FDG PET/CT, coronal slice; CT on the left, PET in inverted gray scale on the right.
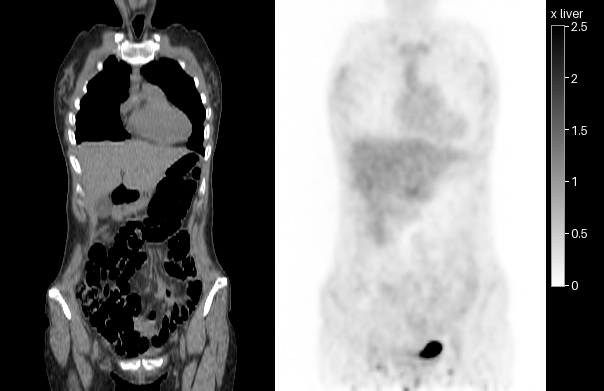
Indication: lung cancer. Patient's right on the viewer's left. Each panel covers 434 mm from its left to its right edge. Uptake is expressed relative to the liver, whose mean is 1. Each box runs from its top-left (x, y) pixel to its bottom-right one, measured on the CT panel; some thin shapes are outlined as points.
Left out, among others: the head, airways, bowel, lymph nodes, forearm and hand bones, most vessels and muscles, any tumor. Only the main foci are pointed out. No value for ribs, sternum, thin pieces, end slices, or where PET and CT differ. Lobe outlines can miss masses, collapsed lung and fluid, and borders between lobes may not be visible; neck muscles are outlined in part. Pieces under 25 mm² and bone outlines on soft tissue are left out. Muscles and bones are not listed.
The plane lies in the front part of the trunk.
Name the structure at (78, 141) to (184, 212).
Liver, mean uptake on this slice 0.9 times the whole liver's mean.
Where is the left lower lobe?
At (189, 128) to (203, 143).
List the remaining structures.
Pancreas: (119, 206) to (133, 215)
Right upper lobe: (87, 56) to (129, 96); mean uptake 0.2 times the liver's
Right external iliac or femoral artery: (93, 341) to (97, 359)
Left external iliac or femoral artery: (180, 335) to (184, 359)
Left ventricle: (171, 116) to (187, 137); mean uptake 0.6 times the liver's
Urinary bladder: (146, 350) to (159, 356)
Right atrium: (120, 100) to (132, 115)
Right middle lobe: (75, 94) to (129, 140); mean uptake 0.2 times the liver's
Gallbladder: (94, 197) to (111, 215); mean uptake 0.8 times the liver's
Right ventricle: (130, 88) to (174, 143); mean uptake 0.6 times the liver's
Stomach: (131, 188) to (154, 209); mean uptake 0.8 times the liver's
Myocardium: (163, 109) to (192, 140)
Left upper lobe: (141, 59) to (204, 130) and (188, 141) to (203, 149); mean uptake 0.2 times the liver's
Increased uptake in or close to the urinary bladder lies at (144, 341) to (166, 356); peak above 2.5 times the liver's mean, the top of the scale.